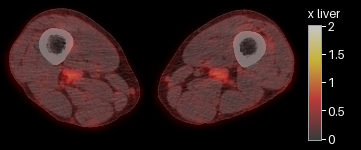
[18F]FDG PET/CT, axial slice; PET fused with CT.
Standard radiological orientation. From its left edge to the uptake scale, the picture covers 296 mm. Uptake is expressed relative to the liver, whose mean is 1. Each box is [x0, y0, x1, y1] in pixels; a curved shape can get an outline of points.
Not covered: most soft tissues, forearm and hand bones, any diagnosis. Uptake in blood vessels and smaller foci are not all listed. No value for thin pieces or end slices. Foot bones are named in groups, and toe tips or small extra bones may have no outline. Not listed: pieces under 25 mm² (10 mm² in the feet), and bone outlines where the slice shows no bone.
The slice passes through the thighs.
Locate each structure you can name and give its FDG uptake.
[{"structure": "left femur", "location": "[233, 30, 265, 67]", "uptake": "mean uptake 0.1 times the liver's"}, {"structure": "right femur", "location": "[39, 28, 73, 64]", "uptake": "mean uptake 0.1 times the liver's"}]